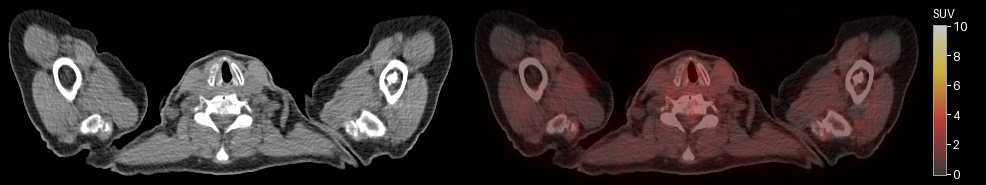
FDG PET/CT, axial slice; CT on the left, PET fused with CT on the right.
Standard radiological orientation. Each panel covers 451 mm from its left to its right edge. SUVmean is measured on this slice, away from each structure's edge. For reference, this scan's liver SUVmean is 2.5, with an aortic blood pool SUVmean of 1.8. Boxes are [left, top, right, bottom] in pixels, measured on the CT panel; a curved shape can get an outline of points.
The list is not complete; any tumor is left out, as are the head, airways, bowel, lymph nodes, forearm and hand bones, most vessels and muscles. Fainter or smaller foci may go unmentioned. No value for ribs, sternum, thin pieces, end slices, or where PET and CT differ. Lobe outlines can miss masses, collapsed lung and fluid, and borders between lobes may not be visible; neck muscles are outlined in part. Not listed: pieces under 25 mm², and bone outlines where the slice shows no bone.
Level of the lower cervical spine.
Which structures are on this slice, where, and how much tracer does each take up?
Structures:
- Left paraspinal muscles (part): [229, 130, 258, 154]; mean SUV 1.1
- Right paraspinal muscles (part): [189, 127, 214, 151]; mean SUV 1.0
- Left clavicle: [344, 122, 357, 135]
- Right clavicle: [105, 124, 110, 131]
- Left humerus: [379, 59, 407, 105]; mean SUV 1.0
- Right humerus: [53, 57, 81, 101]; mean SUV 0.7
- Left scapula: [356, 112, 384, 136]; mean SUV 1.1
- Right scapula: [80, 115, 104, 132]
- Cervical vertebrae (parts of two levels): outline 232,95 237,101 245,101 251,111 242,104 238,114 209,112 207,115 218,131 195,120 197,113 204,115 208,108 205,101 200,101 200,96 210,101 215,96 224,98 and [194, 105, 201, 111] and [235, 115, 251, 121] and [226, 122, 250, 131] and [217, 150, 227, 158]; mean SUV 1.8